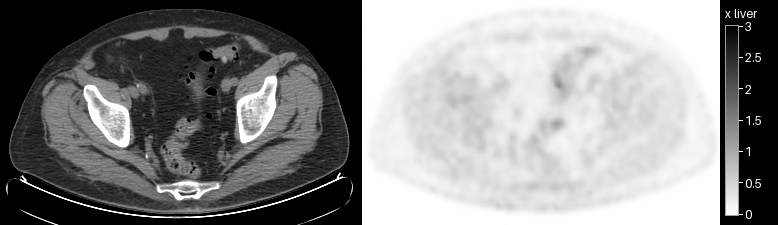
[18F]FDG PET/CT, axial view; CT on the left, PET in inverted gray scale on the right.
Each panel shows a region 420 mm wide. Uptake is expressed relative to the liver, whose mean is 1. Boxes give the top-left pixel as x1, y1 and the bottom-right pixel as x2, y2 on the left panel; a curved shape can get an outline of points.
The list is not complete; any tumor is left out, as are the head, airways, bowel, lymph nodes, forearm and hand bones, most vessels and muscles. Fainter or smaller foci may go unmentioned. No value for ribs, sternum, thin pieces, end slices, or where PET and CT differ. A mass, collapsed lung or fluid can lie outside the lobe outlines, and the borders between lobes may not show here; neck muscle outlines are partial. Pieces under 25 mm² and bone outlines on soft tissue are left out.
Pelvis.
Anatomy and uptake:
Left external iliac artery: x1=231 y1=78 x2=237 y2=84
Right external iliac artery: x1=136 y1=82 x2=146 y2=93
Left external iliac vein: x1=221 y1=79 x2=231 y2=91
Right external iliac vein: x1=129 y1=87 x2=138 y2=97
Left gluteus maximus: outline 310,138 313,139 311,149 284,171 236,192 223,192 222,187 229,177 263,152 292,141; about 0.4 x liver
Right gluteus maximus: outline 55,143 84,149 144,178 151,184 155,194 146,196 130,188 90,177 60,156 53,147; about 0.4 x liver
Left gluteus medius: x1=281 y1=76 x2=318 y2=140; about 0.3 x liver
Right gluteus medius: x1=44 y1=94 x2=83 y2=145; about 0.4 x liver
Left gluteus minimus: x1=263 y1=75 x2=294 y2=137; about 0.4 x liver
Right gluteus minimus: outline 66,87 75,91 86,116 101,132 104,140 85,132 73,119 64,94; about 0.5 x liver
Left iliopsoas muscle: x1=236 y1=57 x2=281 y2=96; about 0.5 x liver
Right iliopsoas muscle: x1=77 y1=73 x2=128 y2=106; about 0.5 x liver
Left iliac bone: x1=237 y1=76 x2=276 y2=142; about 0.5 x liver
Right iliac bone: x1=83 y1=85 x2=129 y2=146; about 0.6 x liver
Sacrum: x1=157 y1=181 x2=218 y2=199; about 0.5 x liver